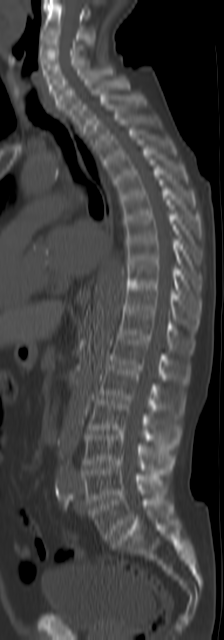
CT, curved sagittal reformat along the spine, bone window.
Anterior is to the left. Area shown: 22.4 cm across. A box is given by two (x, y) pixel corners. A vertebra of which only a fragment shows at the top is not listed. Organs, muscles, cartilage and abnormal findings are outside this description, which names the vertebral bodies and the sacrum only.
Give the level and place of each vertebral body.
C2: (41, 0)-(61, 34) (cut by the top edge). C3: (40, 35)-(58, 54). C4: (42, 55)-(58, 69). The C5 vertebra is at (47, 70)-(62, 86). The C6 vertebra is at (54, 84)-(71, 100). C7 at (61, 95)-(79, 111). T1 at (75, 110)-(94, 126). T2 at (88, 124)-(107, 144). T3: (99, 140)-(121, 160). The T4 vertebra is at (109, 155)-(134, 179). T5 at (116, 178)-(143, 199). The T6 vertebra is at (122, 195)-(150, 219). T7: (127, 218)-(156, 239). T8: (128, 243)-(158, 259). T9: (128, 265)-(158, 284). The T10 vertebra is at (125, 285)-(157, 309). The T11 vertebra is at (121, 315)-(154, 334). T12 at (110, 335)-(149, 366). The L1 vertebra is at (101, 369)-(137, 399). L2: (89, 400)-(128, 434). L3: (84, 435)-(122, 464). The L4 vertebra is at (82, 470)-(122, 499). The L5 vertebra is at (93, 500)-(129, 534). The sacrum and coccyx are at (114, 515)-(202, 629).